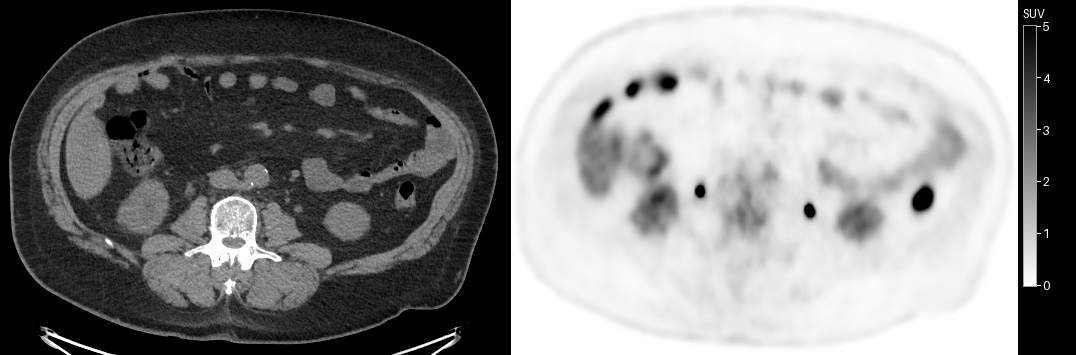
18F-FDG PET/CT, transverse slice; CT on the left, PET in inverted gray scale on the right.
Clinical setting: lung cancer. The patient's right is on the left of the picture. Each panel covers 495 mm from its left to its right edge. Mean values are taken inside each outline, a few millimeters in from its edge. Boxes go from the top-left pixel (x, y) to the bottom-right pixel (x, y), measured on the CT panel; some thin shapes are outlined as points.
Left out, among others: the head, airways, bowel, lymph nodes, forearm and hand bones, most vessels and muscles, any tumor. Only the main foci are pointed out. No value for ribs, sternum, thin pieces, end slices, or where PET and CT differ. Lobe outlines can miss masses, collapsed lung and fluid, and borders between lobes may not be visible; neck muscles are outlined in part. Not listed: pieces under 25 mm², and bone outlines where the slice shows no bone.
The slice passes through the abdomen.
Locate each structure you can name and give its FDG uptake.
Anatomy and uptake:
Left kidney: (324, 203) to (369, 240); SUVmean 2.8
Right kidney: (118, 179) to (168, 232); SUVmean 2.9
Liver: (66, 106) to (111, 198); SUVmean 2.4 away from the focus
Aorta: (244, 164) to (268, 186); SUVmean 1.8
Inferior vena cava: (210, 169) to (235, 188); SUVmean 1.5
Left deep back muscles: (238, 258) to (313, 307); SUVmean 0.4
Right deep back muscles: (148, 256) to (224, 304); SUVmean 0.5
Left psoas: (263, 204) to (296, 246); SUVmean 0.5
Right psoas: (174, 199) to (206, 241); SUVmean 0.5
Vertebrae (parts of two levels): outline (230, 197) (251, 204) (256, 213) (254, 242) (262, 250) (277, 255) (278, 260) (257, 257) (245, 268) (244, 256) (239, 252) (232, 260) (226, 251) (221, 252) (214, 266) (205, 252) (186, 255) (188, 251) (210, 242) (213, 208) and (219, 254) to (227, 262) and (238, 255) to (242, 262) and (227, 281) to (231, 292); SUVmean 1.9
Increased uptake in or close to the right kidney lies at (143, 196) to (151, 201); peak SUV 4.2 in this picture.
Focal uptake at the edge of the liver, at (83, 101) to (98, 118): peak above SUV 5, the top of the scale.
There is also increased uptake at (402, 186) to (421, 210), (149, 76) to (164, 88), (116, 83) to (127, 95), (293, 204) to (303, 217) and (184, 185) to (193, 197) (brightest of these: peak above SUV 5, the top of the scale), outside the named organs.